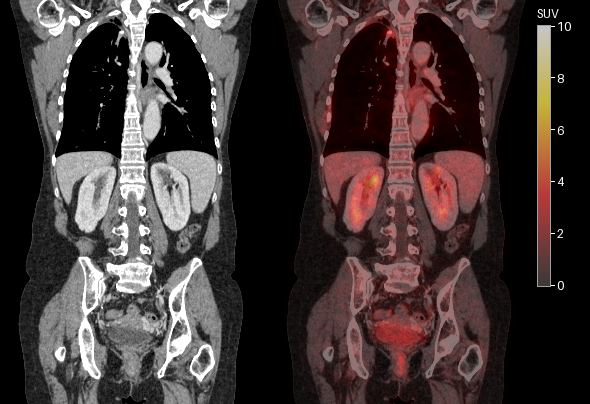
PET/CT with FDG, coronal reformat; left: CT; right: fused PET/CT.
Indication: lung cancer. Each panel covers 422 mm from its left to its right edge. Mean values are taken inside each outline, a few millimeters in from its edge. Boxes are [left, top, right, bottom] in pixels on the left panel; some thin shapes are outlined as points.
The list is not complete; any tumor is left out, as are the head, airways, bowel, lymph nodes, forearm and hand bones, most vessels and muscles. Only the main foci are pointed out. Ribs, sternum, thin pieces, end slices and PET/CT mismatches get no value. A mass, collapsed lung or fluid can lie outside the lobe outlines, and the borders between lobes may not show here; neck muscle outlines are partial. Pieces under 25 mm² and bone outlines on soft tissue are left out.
The plane lies in the back part of the trunk.
[{"structure": "bladder", "location": "[108, 325, 150, 343]", "uptake": "SUV up to 3.7 here"}, {"structure": "left kidney", "location": "[150, 162, 189, 230]", "uptake": "mean SUV 2.5"}, {"structure": "right kidney", "location": "[75, 165, 114, 231]", "uptake": "mean SUV 3.0"}, {"structure": "liver", "location": "[56, 151, 112, 202]", "uptake": "mean SUV 2.0"}, {"structure": "lower lobe of the left lung", "location": "[146, 92, 217, 159]", "uptake": "mean SUV 0.6"}, {"structure": "lower lobe of the right lung", "location": "[56, 74, 126, 156]", "uptake": "mean SUV 0.6"}, {"structure": "upper lobe of the left lung", "location": "[145, 12, 210, 97]", "uptake": "mean SUV 0.5"}, {"structure": "upper lobe of the right lung", "location": "[67, 22, 128, 82]", "uptake": "mean SUV 0.6"}, {"structure": "spleen", "location": "[166, 150, 215, 212]", "uptake": "mean SUV 2.0"}, {"structure": "aorta", "location": "[143, 98, 159, 138] and [145, 42, 161, 64]", "uptake": "mean SUV 1.8"}, {"structure": "pulmonary artery", "location": "[156, 68, 172, 85]"}, {"structure": "left gluteus maximus", "location": "[199, 397, 201, 401]"}, {"structure": "right gluteus maximus", "location": "[40, 293, 65, 403]", "uptake": "mean SUV 0.5"}, {"structure": "left gluteus medius", "location": "[187, 267, 218, 341]", "uptake": "mean SUV 0.7"}, {"structure": "right gluteus medius", "location": "[54, 262, 81, 330]", "uptake": "mean SUV 0.9"}, {"structure": "left gluteus minimus", "location": "[186, 307, 198, 339]"}, {"structure": "left psoas muscle", "location": "[146, 183, 165, 253]", "uptake": "mean SUV 0.7"}, {"structure": "left iliacus muscle", "location": "[169, 267, 184, 285]"}, {"structure": "right psoas muscle", "location": "[103, 185, 118, 230]"}, {"structure": "left iliac bone, acetabulum and ischium", "location": "outline 195,257 199,259 200,264 188,278 184,287 184,315 190,332 189,341 182,352 170,359 163,370 163,375 158,377 158,368 166,360 166,343 173,320 169,309 169,295 171,290 188,273 190,264", "uptake": "mean SUV 0.9"}, {"structure": "right iliac bone", "location": "[78, 256, 100, 313]", "uptake": "mean SUV 1.3"}, {"structure": "right pelvic bone", "location": "[79, 319, 99, 378]", "uptake": "mean SUV 1.1"}, {"structure": "sacrum", "location": "[117, 285, 137, 292] and [99, 278, 105, 294]"}, {"structure": "left clavicle", "location": "[178, 1, 190, 10]"}, {"structure": "right clavicle", "location": "[73, 5, 89, 17]"}, {"structure": "left femur", "location": "[190, 343, 213, 381]", "uptake": "mean SUV 0.4"}, {"structure": "right femur", "location": "[55, 347, 64, 360]"}, {"structure": "left humerus", "location": "[204, 0, 228, 19]", "uptake": "mean SUV 0.4"}, {"structure": "right humerus", "location": "[37, 0, 62, 27]", "uptake": "mean SUV 0.3"}, {"structure": "left scapula", "location": "[189, 7, 220, 27]", "uptake": "mean SUV 1.0"}, {"structure": "right scapula", "location": "[48, 14, 78, 35]", "uptake": "mean SUV 0.9"}, {"structure": "vertebrae (parts of 18 levels)", "location": "[120, 0, 131, 7] and [137, 0, 149, 4] and [122, 5, 149, 23] and [130, 24, 145, 35] and [131, 37, 143, 48] and [131, 48, 139, 60] and [129, 61, 135, 71] and [128, 83, 133, 86] and [127, 87, 135, 99] and [124, 102, 138, 114] and [123, 116, 139, 129] and [122, 132, 143, 144] and [120, 149, 144, 161] and [120, 166, 144, 181] and [120, 184, 143, 198] and [117, 207, 125, 215] and [139, 207, 145, 214] and [114, 222, 127, 238] and [139, 224, 149, 234] and [108, 241, 126, 254] and [140, 243, 149, 253] and [106, 263, 151, 285]", "uptake": "mean SUV 1.7"}, {"structure": "right ribs", "location": "[109, 9, 119, 15] and [87, 21, 97, 30] and [75, 39, 80, 45] and [67, 55, 70, 61] and [63, 69, 67, 75] and [61, 82, 65, 90] and [58, 96, 61, 103] and [59, 112, 62, 121] and [56, 130, 59, 139] and [52, 155, 55, 164] and [54, 188, 57, 195]"}, {"structure": "left ribs", "location": "[148, 7, 159, 11] and [173, 16, 184, 26] and [191, 35, 195, 41] and [200, 54, 205, 61] and [208, 72, 212, 80] and [211, 87, 215, 94] and [211, 102, 215, 109] and [211, 117, 215, 125] and [214, 137, 218, 146] and [218, 164, 220, 172] and [211, 192, 215, 200]"}]
On PET there is increased uptake at [159, 179, 163, 189], [167, 169, 170, 174] and [172, 207, 176, 214], in or next to the left kidney (highest among them: SUV up to 5.0 here). Increased uptake in or close to the right kidney lies at [84, 203, 91, 219], [95, 173, 109, 184] and [97, 186, 100, 192]; highest among them: SUV up to 6.3 here.
There is a focus of increased uptake in the chest, right of the midline, next to the upper lobe of the right lung (SUV up to 3.5 here), at [118, 29, 125, 36].